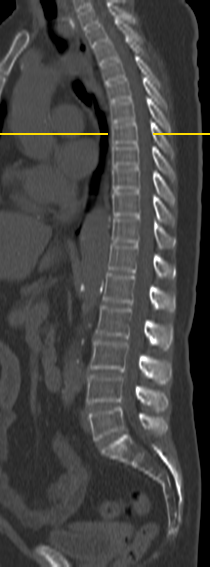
Sagittal CT along the spine; the yellow line, broken over the vertebra, marks the level of the next picture.
The line runs through the body of T7.
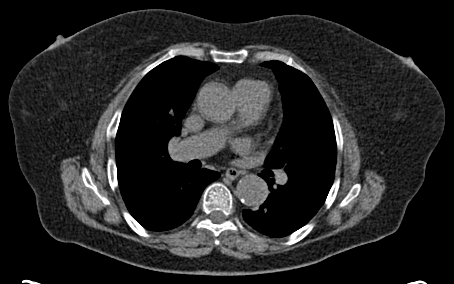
Axial CT, soft-tissue window.
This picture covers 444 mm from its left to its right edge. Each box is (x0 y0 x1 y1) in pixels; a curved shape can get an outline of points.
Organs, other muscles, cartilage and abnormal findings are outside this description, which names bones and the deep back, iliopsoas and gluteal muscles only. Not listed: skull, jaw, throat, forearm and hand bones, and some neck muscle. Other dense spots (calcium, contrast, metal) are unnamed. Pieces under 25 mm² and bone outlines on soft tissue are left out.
T7 vertebra: (203 183 231 215) and (197 220 236 235). Left 4th rib: (287 59 305 71). Left 5th rib at (334 119 342 150). Left 6th rib at (326 182 339 210). The left 7th rib is at (283 225 311 244). Right 4th rib at (143 51 172 74). Right 5th rib at (107 112 120 139). Right 6th rib: (107 160 117 191). The right 7th rib is at (124 214 148 236). Sternum at (212 51 244 62). The left scapula is at (342 185 359 205). Right scapula: (82 169 108 203). Left deep back muscles at (223 232 257 251). Right deep back muscles at (180 229 211 248).